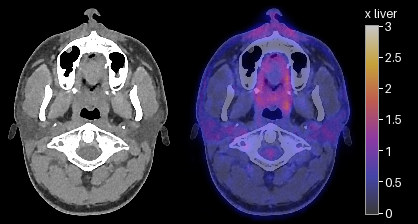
PET/CT with FDG, transverse slice; CT on the left, PET fused with CT on the right.
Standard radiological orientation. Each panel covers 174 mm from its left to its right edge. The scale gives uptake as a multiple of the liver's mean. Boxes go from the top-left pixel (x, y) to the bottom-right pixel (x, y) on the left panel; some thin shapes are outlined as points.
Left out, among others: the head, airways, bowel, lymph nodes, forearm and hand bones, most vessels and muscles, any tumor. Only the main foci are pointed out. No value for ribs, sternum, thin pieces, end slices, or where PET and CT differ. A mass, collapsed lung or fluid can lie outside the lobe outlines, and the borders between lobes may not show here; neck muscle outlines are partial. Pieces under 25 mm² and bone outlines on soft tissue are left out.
Level of the upper cervical spine.
Cervical vertebrae (parts of two levels) outline (95, 127) (116, 140) (125, 140) (128, 146) (113, 151) (108, 160) (92, 168) (76, 165) (67, 159) (63, 149) (47, 146) (53, 137) (59, 138) (62, 146) (66, 133) (82, 129) (79, 146) (71, 150) (72, 154) (84, 161) (97, 160) (106, 152) (98, 148) and (83, 130) to (92, 142): about 0.5 x liver.
A focus of increased uptake lies at the level of the upper neck, left of the midline, in front of the spine, at (101, 100) to (106, 109); up to 1.6 x liver.